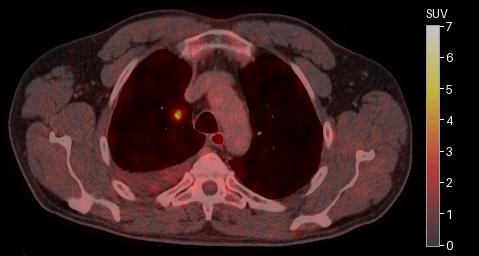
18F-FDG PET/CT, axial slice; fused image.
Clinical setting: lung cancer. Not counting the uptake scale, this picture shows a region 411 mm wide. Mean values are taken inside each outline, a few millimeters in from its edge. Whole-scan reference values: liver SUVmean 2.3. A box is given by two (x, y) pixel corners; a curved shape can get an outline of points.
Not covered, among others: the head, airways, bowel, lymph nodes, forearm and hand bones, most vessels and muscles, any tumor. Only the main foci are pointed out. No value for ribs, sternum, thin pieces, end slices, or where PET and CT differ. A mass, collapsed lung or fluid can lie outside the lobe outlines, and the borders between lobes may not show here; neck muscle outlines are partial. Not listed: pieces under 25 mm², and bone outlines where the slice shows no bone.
Chest.
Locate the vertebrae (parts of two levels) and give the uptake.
At (191, 153)-(227, 176) and (172, 180)-(245, 208) and (203, 203)-(211, 219); mean SUV 1.7.
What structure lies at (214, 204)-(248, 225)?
Left paraspinal muscles, mean SUV 0.9.
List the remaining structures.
Left ribs: (291, 64)-(313, 97) and (323, 123)-(332, 146) and (306, 167)-(325, 194) and outline (230, 173) (253, 194) (278, 203) (282, 208) (252, 206) (237, 191) (227, 186) (226, 180)
Right paraspinal muscles: (166, 203)-(202, 223); mean SUV 0.9
Upper lobe of the left lung: (232, 55)-(322, 186); mean SUV 0.5, well below the liver
Sternum: (185, 29)-(250, 55)
Right scapula: outline (51, 133) (70, 138) (72, 171) (89, 194) (94, 193) (97, 199) (103, 198) (118, 207) (117, 220) (100, 204) (94, 204) (85, 212) (69, 204) (69, 199) (80, 195) (80, 188) (69, 171) (65, 148) (50, 140); mean SUV 1.2
Left scapula: outline (371, 149) (373, 150) (373, 153) (374, 154) (373, 157) (369, 160) (364, 160) (359, 163) (358, 165) (358, 174) (355, 181) (352, 185) (343, 190) (339, 194) (338, 198) (336, 199) (334, 203) (329, 208) (327, 212) (327, 216) (330, 222) (327, 225) (321, 225) (316, 222) (306, 222) (305, 223) (302, 223) (295, 228) (292, 228) (291, 227) (293, 221) (297, 217) (301, 215) (312, 216) (318, 214) (330, 205) (333, 202) (337, 195) (340, 193) (341, 190) (351, 181) (355, 175) (356, 172) (356, 153) (358, 151) (357, 150) (362, 150) (365, 152) (368, 152)
Right ribs: (109, 61)-(136, 103) and (100, 138)-(108, 165) and outline (187, 173) (192, 179) (189, 185) (174, 195) (169, 203) (162, 204) (159, 199) (160, 195) (177, 185) and (112, 181)-(134, 199)
Upper lobe of the right lung: (109, 52)-(204, 171); mean SUV 0.6 outside the focus, well below the liver
Lower lobe of the left lung: (231, 161)-(296, 197); mean SUV 0.6, well below the liver
Aorta: (208, 84)-(250, 152); mean SUV 1.3, below the liver
A focus of increased uptake lies in the upper lobe of the right lung, at (174, 110)-(181, 119); SUV up to 6.4 here.